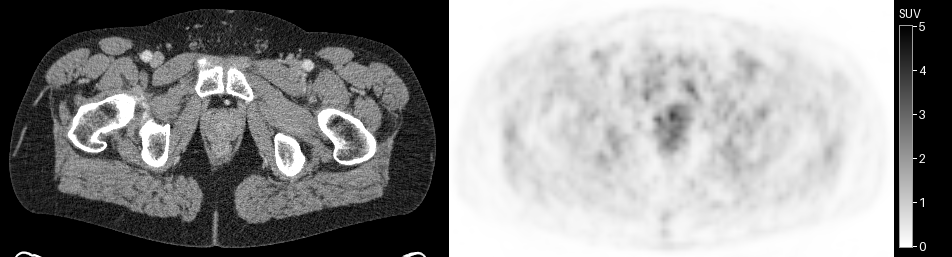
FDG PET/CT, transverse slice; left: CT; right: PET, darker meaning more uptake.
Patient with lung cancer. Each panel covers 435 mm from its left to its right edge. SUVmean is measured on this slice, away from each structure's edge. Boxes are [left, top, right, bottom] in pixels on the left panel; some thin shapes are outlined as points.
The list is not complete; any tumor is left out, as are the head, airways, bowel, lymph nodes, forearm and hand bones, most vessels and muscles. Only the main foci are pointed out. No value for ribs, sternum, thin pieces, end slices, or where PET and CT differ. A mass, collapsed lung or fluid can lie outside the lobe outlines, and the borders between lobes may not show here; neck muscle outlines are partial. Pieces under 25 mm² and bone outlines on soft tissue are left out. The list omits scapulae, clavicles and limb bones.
Pelvic level.
| Structure | Location | Uptake |
|---|---|---|
| left iliac or femoral artery | [302, 60, 312, 69] | - |
| right iliac or femoral artery | [141, 50, 152, 60] | - |
| right iliac or femoral vein | [153, 52, 163, 65] | - |
| left gluteus maximus | [239, 164, 383, 222] | mean SUV 0.6 |
| right gluteus maximus | [61, 152, 198, 216] | mean SUV 0.6 |
| left iliopsoas muscle | [316, 70, 347, 103] | mean SUV 0.8 |
| right iliopsoas muscle | [101, 56, 138, 86] | mean SUV 0.8 |
| left pelvic bone | [275, 132, 304, 175] and [227, 66, 252, 100] | mean SUV 1.4 |
| right pelvic bone | [139, 121, 169, 166] and [195, 56, 223, 95] | mean SUV 1.2 |